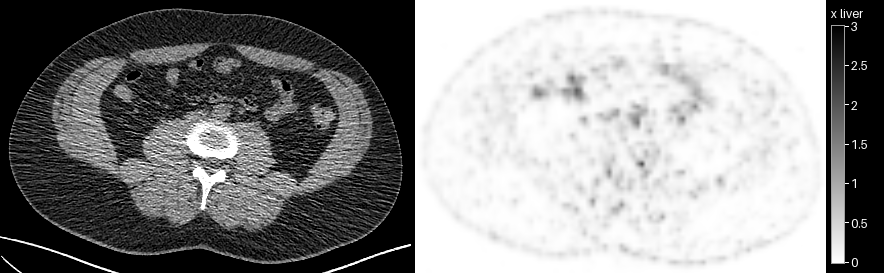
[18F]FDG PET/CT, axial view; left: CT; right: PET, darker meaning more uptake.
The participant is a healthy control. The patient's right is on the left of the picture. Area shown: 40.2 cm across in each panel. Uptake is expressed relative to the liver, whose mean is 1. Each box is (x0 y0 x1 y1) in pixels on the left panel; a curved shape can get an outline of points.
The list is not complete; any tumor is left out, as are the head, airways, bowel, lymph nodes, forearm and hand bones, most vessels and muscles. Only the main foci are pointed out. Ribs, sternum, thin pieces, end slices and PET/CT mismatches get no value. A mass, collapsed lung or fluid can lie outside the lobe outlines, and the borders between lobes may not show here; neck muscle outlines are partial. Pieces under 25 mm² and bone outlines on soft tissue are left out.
The slice passes through the abdomen.
Aorta: (214 103 228 118). The left deep back muscles are at (211 180 276 226), mean uptake 0.2 times the liver's. Right deep back muscles (136 173 199 222): mean uptake 0.2 times the liver's. Left psoas (239 123 270 171): mean uptake 0.2 times the liver's. Right psoas (145 120 187 162): mean uptake 0.1 times the liver's. The vertebra is at (188 126 236 157) and outline 197,167 208,177 220,170 224,172 224,179 216,180 208,189 204,206 202,206 202,183 198,177 194,176 194,169.